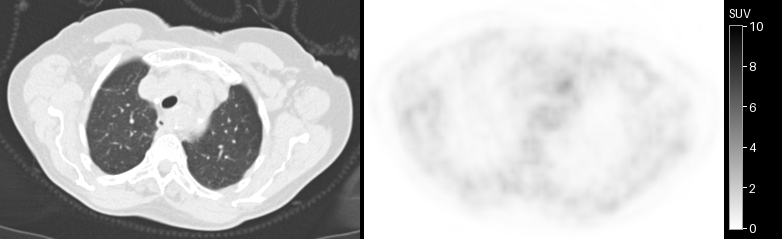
[18F]FDG PET/CT, transverse slice (lung window); CT on the left, PET in inverted gray scale on the right.
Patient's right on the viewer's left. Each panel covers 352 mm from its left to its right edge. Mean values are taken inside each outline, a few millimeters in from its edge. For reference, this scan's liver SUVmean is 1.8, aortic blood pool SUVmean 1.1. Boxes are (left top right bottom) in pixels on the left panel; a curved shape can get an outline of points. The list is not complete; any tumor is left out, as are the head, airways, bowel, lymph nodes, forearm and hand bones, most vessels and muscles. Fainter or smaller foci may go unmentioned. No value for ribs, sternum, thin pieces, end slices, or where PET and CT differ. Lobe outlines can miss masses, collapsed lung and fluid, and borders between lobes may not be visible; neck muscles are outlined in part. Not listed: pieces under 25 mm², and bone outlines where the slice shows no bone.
The slice passes through the chest.
[{"structure": "left upper lobe", "location": "(182 84 261 189)", "uptake": "SUVmean about 0.3, well below the liver"}, {"structure": "right upper lobe", "location": "(85 58 157 174)", "uptake": "SUVmean about 0.4, well below the liver"}, {"structure": "left deep back muscles", "location": "(167 182 190 200)", "uptake": "SUVmean about 1.2"}, {"structure": "right deep back muscles", "location": "(131 179 158 195)", "uptake": "SUVmean about 1.5"}, {"structure": "left scapula", "location": "outline 305,132 309,135 307,141 305,143 298,141 292,146 290,157 284,163 284,169 276,172 272,176 270,184 262,193 263,198 259,201 240,201 234,205 233,201 251,196 270,179 274,172 286,160 290,139"}, {"structure": "right scapula", "location": "outline 49,107 62,113 63,127 59,138 62,154 77,166 83,179 93,188 79,184 76,169 62,159 55,143 61,122 57,116 48,112"}, {"structure": "sternum", "location": "(158 48 215 69)"}, {"structure": "vertebrae (parts of two levels)", "location": "(150 135 183 161) and (128 161 160 183) and (167 165 193 192) and (156 178 169 191)", "uptake": "SUVmean about 1.5"}, {"structure": "right ribs", "location": "(91 56 117 95) and (81 125 84 144) and outline 148,153 150,155 149,163 128,179 121,183 99,181 99,178 105,176 121,175 130,171 138,166 and (81 155 90 169)"}, {"structure": "left ribs", "location": "(232 73 241 81) and (259 101 269 131) and (253 156 263 171) and outline 183,158 187,172 197,184 221,195 213,198 201,195 194,190 179,167 and (236 178 249 191)"}]
Focal uptake in the chest, left of the midline, at (194 80 207 92): peak SUV 3.3 in this picture.